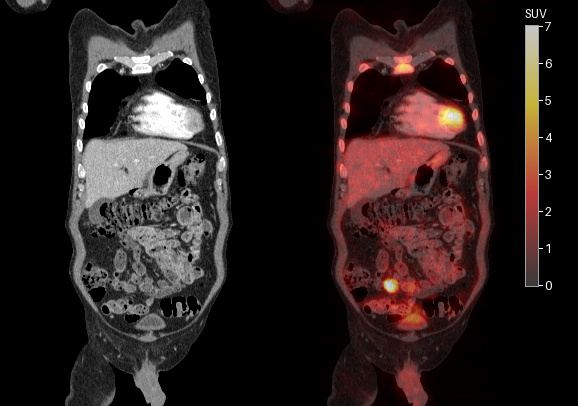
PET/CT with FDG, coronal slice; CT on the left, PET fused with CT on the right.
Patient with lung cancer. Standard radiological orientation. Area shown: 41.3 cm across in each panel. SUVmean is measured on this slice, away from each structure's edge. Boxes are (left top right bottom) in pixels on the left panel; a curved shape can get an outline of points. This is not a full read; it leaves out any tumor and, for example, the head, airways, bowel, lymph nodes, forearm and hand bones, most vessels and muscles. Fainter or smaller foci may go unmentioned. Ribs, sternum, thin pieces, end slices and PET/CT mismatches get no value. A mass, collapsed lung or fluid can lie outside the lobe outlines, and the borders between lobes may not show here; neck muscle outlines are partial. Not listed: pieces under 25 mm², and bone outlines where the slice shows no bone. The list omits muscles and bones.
The plane lies in the front part of the trunk.
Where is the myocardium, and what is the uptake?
At (182 106 203 133); peak above SUV 7, the top of the scale.
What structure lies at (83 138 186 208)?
Liver, SUVmean 1.9.
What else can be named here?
Right ventricle: (135 91 191 138); SUVmean 1.9, similar to the liver
Left upper lobe: (156 58 205 103); SUVmean 0.3, well below the liver
Stomach: outline 180,149 186,149 188,153 175,168 165,193 160,195 154,193 145,197 133,195 137,188 145,189 148,186 149,173 154,166 167,161; SUVmean 1.0, below the liver
Right upper lobe: (88 69 137 96); SUVmean 0.4, well below the liver
Right middle lobe: (83 94 124 137); SUVmean 0.3, well below the liver
Gallbladder: (88 197 112 221); SUVmean 0.9, below the liver
Urinary bladder: (140 315 161 328); peak SUV 3.9 in this picture
A focus of increased uptake lies in the sternum, at (135 64 147 69); peak SUV 4.8 in this picture.
There is also increased uptake at (121 279 134 291) (peak above SUV 7, the top of the scale), outside the named organs.